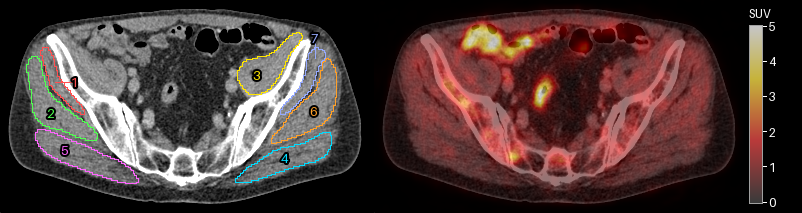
FDG PET/CT, axial slice; left: CT; right: fused PET/CT.
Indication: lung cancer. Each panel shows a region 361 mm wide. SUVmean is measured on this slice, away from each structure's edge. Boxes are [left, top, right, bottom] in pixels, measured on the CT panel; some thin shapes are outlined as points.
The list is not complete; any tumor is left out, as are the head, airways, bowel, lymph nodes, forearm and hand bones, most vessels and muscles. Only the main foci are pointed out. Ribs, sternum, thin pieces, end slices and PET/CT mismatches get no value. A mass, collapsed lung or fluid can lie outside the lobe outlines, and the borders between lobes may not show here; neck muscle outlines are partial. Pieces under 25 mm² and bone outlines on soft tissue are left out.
The slice passes through the pelvis.
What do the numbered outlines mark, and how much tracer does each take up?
1: right gluteus minimus, mean SUV 1.1
2: right gluteus medius, mean SUV 0.9
3: left iliopsoas muscle, mean SUV 1.0
4: left gluteus maximus, mean SUV 0.7
5: right gluteus maximus, mean SUV 0.7
6: left gluteus medius, mean SUV 1.0
7: left gluteus minimus, mean SUV 1.0
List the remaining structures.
Left iliac artery: [229, 69, 236, 75]
Right iliac artery: [128, 67, 136, 75]
Left iliac vein: [225, 78, 238, 91]
Right iliac vein: [128, 78, 139, 91]
Right iliopsoas muscle: [68, 42, 125, 94]; mean SUV 0.9
Left iliac bone: outline 307,38 311,45 300,85 281,106 257,150 245,162 233,165 239,126 246,116 244,104 269,91 281,79 293,52; mean SUV 1.2
Right iliac bone: outline 51,34 65,46 85,83 100,94 116,98 120,104 131,144 132,156 128,162 110,150 86,108 64,87 57,57 47,42 47,35; mean SUV 1.6
Sacrum: outline 124,109 136,118 140,137 152,146 169,152 180,147 195,154 200,152 195,168 201,174 209,173 216,159 216,147 229,136 233,118 238,109 242,109 232,165 220,176 206,176 183,185 157,173 144,173 137,166; mean SUV 1.3
There is increased uptake outside the named organs at [93, 30, 125, 49], [163, 88, 171, 103] and [146, 38, 155, 45] (highest among them: peak above the display maximum of SUV 5).